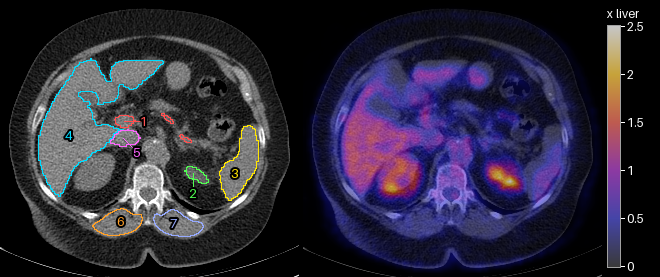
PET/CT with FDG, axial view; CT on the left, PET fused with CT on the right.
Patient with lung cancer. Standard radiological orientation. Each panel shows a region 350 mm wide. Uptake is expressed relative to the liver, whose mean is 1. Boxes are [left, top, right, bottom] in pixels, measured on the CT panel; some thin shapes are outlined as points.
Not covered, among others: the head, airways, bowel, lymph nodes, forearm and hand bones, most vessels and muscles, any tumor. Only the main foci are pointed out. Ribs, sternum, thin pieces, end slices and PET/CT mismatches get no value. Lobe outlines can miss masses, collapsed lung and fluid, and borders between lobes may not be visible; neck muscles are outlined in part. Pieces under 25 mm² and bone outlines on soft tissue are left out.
The slice passes through the abdomen.
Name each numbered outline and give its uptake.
1: portal and splenic vein
2: left kidney
3: spleen, mean uptake 0.5 times the liver's
4: liver, here 0.9 times the whole liver's mean
5: inferior vena cava, mean uptake 0.7 times the liver's
6: right deep back muscles, mean uptake 0.3 times the liver's
7: left deep back muscles, mean uptake 0.2 times the liver's
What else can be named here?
Left adrenal gland: [174, 137, 188, 150]
Gallbladder: [79, 92, 97, 104]
Right kidney: [74, 153, 114, 191]; mean uptake 1.3 times the liver's
Left lower lobe: [182, 202, 204, 212]
Pancreas: [151, 99, 176, 112] and [192, 139, 219, 155]
Stomach: [165, 62, 190, 89]; mean uptake 0.6 times the liver's
Aorta: [145, 140, 169, 162]; mean uptake 0.7 times the liver's
Vertebra: [132, 164, 163, 212]; mean uptake 0.7 times the liver's
Right ribs: [32, 107, 42, 128] and [40, 182, 55, 200] and [120, 190, 132, 201] and [82, 212, 96, 218]
Left ribs: [259, 128, 264, 145] and [164, 191, 172, 200] and [230, 193, 247, 208] and [187, 212, 198, 217]
Increased uptake in or close to the left kidney lies at [193, 173, 198, 178] and [202, 178, 210, 184]; brightest of these: peak above 2.5 times the liver's mean, the top of the scale.